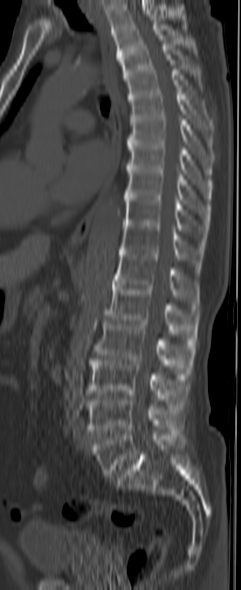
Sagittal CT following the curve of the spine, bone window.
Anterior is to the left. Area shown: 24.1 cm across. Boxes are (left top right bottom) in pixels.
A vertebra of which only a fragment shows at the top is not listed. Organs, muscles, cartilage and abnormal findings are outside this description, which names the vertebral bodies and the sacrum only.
Vertebral levels from the top down:
T1: (103 0 119 9) (cut by the top edge)
T2: (109 10 131 29)
T3: (116 30 141 54)
T4: (119 50 151 74)
T5: (126 75 158 94)
T6: (131 95 163 119)
T7: (132 120 165 144)
T8: (131 149 164 169)
T9: (129 175 162 194)
T10: (126 195 160 224)
T11: (120 230 158 254)
T12: (115 260 155 284)
L1: (110 289 150 320)
L2: (97 325 143 359)
L3: (92 360 137 389)
L4: (89 400 131 429)
L5: (94 435 135 471)
Sacrum and coccyx: (118 455 210 579)